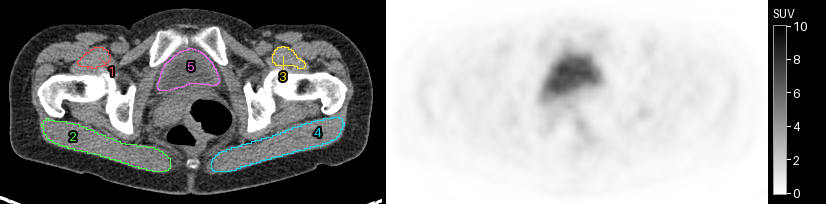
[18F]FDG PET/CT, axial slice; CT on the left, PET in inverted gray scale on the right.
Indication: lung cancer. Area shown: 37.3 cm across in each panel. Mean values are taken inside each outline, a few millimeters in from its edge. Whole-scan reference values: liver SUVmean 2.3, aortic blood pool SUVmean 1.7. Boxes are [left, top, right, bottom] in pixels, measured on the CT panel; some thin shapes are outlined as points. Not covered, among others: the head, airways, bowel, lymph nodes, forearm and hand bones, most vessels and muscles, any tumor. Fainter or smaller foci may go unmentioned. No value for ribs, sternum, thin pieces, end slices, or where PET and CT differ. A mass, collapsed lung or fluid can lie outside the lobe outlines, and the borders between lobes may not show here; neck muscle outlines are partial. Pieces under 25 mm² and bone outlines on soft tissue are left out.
Pelvis.
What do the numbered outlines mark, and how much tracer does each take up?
1: right iliopsoas, SUVmean 0.7
2: right gluteus maximus, SUVmean 0.6
3: left iliopsoas, SUVmean 0.8
4: left gluteus maximus, SUVmean 0.5
5: urinary bladder, peak SUV 7.6 in this picture
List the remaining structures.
Right femoral artery: [112, 43, 117, 51]
Left femoral vein: [257, 44, 263, 51]
Right femoral vein: [118, 44, 125, 49]
Left acetabulum and ischium: [244, 83, 274, 131]; SUVmean 1.1
Left pubic bone: [192, 27, 227, 65]; SUVmean 1.4
Right acetabulum and ischium: [106, 86, 134, 133]; SUVmean 1.0
Right pubic bone: [149, 29, 185, 66]; SUVmean 1.3
Coccyx or lowest sacrum: [188, 160, 197, 166]
Left femur: [263, 68, 346, 113]; SUVmean 0.7
Right femur: [38, 72, 116, 116]; SUVmean 0.7